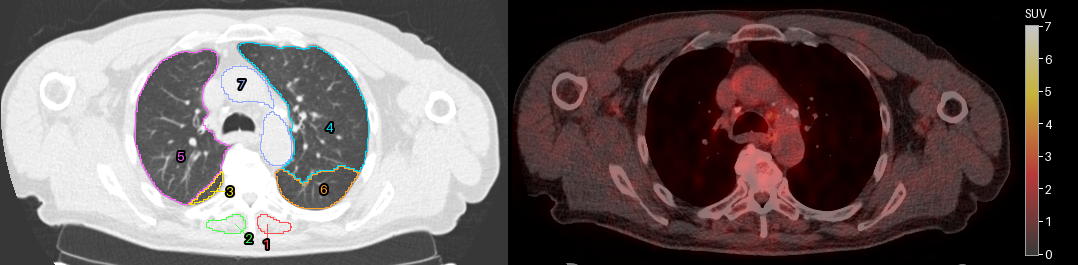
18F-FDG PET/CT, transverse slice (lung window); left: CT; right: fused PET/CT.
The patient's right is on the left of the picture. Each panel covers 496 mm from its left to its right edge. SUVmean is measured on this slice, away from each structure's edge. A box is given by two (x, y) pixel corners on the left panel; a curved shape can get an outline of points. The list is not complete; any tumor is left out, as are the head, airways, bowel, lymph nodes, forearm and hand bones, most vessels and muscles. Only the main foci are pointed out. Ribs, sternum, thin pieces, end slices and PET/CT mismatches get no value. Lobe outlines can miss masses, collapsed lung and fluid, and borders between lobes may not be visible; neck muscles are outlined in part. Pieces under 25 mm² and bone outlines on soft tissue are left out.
The slice passes through the chest.
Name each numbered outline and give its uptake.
1: left deep back muscles, SUVmean about 0.8
2: right deep back muscles, SUVmean about 0.8
3: right lower lobe
4: left upper lobe, SUVmean about 0.4
5: right upper lobe, SUVmean about 0.5
6: left lower lobe, SUVmean about 0.4
7: aorta, SUVmean about 1.5
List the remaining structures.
Left humerus: (425, 91)-(455, 122); SUVmean about 0.5
Right humerus: (40, 72)-(74, 109); SUVmean about 0.7
Left scapula: outline (388, 183) (392, 186) (393, 194) (385, 207) (357, 227) (347, 229) (347, 224) (362, 219) (369, 212); SUVmean about 1.0
Right scapula: outline (99, 164) (105, 164) (111, 169) (130, 202) (140, 213) (151, 217) (153, 224) (139, 216) (124, 199) (107, 190) (99, 176); SUVmean about 0.8
Sternum: (218, 24)-(273, 41)
Vertebrae (parts of two levels): (224, 148)-(268, 187) and outline (240, 188) (247, 188) (240, 192) (240, 198) (249, 208) (257, 201) (255, 189) (259, 189) (264, 199) (285, 212) (285, 218) (277, 218) (260, 207) (254, 211) (238, 208) (223, 218) (215, 218) (214, 212) (234, 199) and (248, 216)-(254, 236); SUVmean about 1.7
Right ribs: (169, 35)-(190, 53) and (131, 74)-(145, 101) and (126, 137)-(134, 164) and outline (227, 180) (234, 188) (232, 195) (207, 218) (188, 215) (195, 206) (216, 197) (224, 189) and (143, 185)-(163, 207)
Left ribs: (335, 52)-(357, 76) and (368, 105)-(376, 133) and (361, 155)-(373, 181) and outline (273, 179) (278, 194) (295, 208) (323, 211) (340, 205) (347, 207) (334, 218) (322, 221) (294, 218) (267, 196) (266, 190)